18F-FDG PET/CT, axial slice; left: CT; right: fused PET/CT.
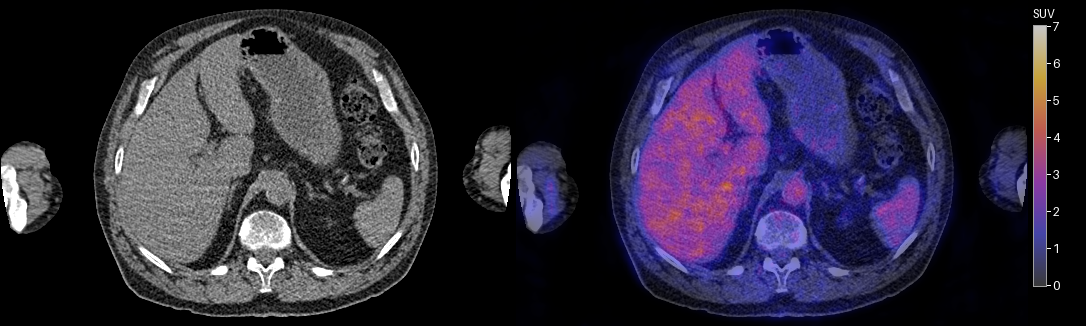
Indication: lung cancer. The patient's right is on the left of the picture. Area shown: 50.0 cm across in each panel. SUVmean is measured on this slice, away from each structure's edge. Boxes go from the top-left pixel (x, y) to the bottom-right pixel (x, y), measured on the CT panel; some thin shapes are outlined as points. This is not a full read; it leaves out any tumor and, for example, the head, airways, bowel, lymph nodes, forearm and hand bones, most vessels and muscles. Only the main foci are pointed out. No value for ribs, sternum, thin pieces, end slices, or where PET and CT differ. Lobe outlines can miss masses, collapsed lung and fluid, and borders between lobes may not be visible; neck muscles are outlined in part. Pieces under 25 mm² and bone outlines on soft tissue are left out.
Abdominal level.
Outlined structures:
- Left adrenal gland: (304, 181) to (323, 198)
- Right adrenal gland: (226, 181) to (240, 209)
- Liver: (121, 35) to (254, 261); SUVmean 2.9
- Spleen: (354, 176) to (404, 246); SUVmean 2.2
- Stomach: (238, 27) to (340, 164); SUVmean 1.2
- Aorta: (266, 178) to (293, 204); SUVmean 2.7
- Inferior vena cava: (231, 161) to (250, 177); SUVmean 2.1
- Portal and splenic vein: (195, 144) to (214, 164) and (341, 181) to (365, 195)
- Left deep back muscles: (274, 269) to (353, 298); SUVmean 0.9
- Right deep back muscles: (181, 272) to (257, 300); SUVmean 1.1
- Left humerus: (501, 166) to (511, 200)
- Right humerus: (1, 165) to (26, 229); SUVmean 0.8
- Vertebrae (parts of two levels): (240, 210) to (290, 248) and (248, 256) to (254, 268) and (275, 258) to (283, 268) and (251, 262) to (279, 291); SUVmean 1.6
- Right ribs: (132, 99) to (146, 114) and (115, 147) to (122, 172) and (138, 247) to (170, 271) and (211, 266) to (225, 274)
- Left ribs: (385, 99) to (396, 109) and (412, 142) to (417, 169) and (378, 230) to (402, 257) and (314, 267) to (333, 275)